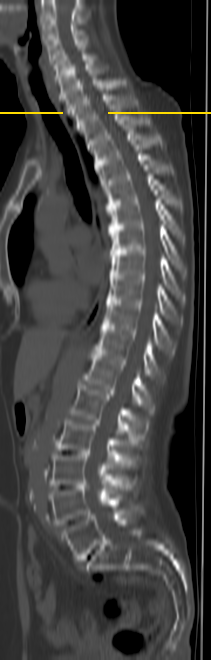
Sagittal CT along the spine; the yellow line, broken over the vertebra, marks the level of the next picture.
The line crosses the T1 vertebral body.
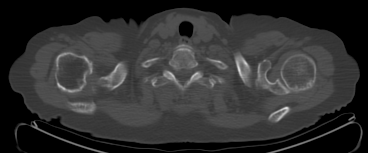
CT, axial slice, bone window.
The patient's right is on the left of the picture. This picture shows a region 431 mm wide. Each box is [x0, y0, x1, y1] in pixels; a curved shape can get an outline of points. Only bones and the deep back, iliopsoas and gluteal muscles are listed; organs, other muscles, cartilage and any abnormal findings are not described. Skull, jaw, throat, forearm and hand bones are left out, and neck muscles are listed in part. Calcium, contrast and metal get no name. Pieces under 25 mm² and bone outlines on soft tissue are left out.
On this slice:
- Part of C7: [178, 45, 186, 47]
- T1 vertebra: [169, 48, 197, 69]
- Part of T2: [152, 71, 175, 86] and [191, 72, 213, 88]
- Left 1st rib: [208, 59, 226, 69]
- Left 2nd rib: [212, 76, 223, 82]
- Right 1st rib: [142, 58, 157, 67]
- Right 2nd rib: [142, 74, 156, 82]
- Left clavicle: [236, 56, 254, 85]
- Right clavicle: [92, 64, 124, 90]
- Left humerus: [280, 53, 316, 93]
- Right humerus: [55, 51, 91, 92]
- Left scapula: [255, 61, 289, 94] and [269, 106, 291, 120]
- Right scapula: [70, 101, 94, 112]
- Left deep back muscles: [186, 85, 208, 107]
- Right deep back muscles: [155, 85, 176, 105]